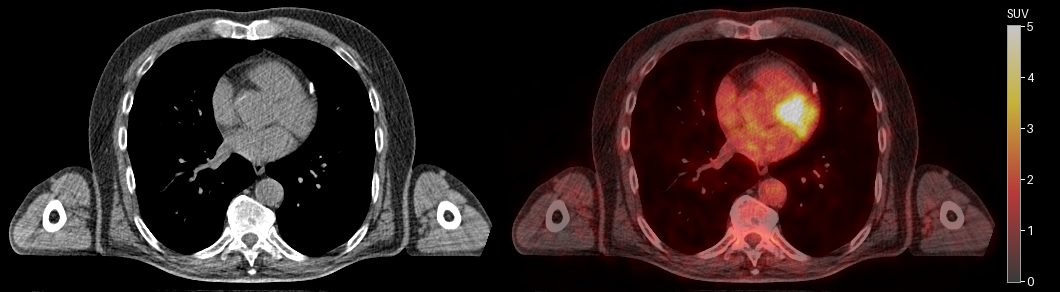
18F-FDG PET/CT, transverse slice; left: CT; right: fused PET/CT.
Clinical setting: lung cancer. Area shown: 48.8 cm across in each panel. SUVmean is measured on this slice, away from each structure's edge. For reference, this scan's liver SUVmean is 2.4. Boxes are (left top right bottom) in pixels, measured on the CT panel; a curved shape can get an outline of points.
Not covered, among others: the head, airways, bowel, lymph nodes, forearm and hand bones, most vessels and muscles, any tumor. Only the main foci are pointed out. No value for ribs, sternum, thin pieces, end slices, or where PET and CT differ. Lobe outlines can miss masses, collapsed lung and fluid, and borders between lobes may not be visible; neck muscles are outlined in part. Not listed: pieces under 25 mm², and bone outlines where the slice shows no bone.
Thoracic level.
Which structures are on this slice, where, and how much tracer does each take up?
Lower lobe of the left lung, (266 128 375 254), mean SUV 0.5, well below the liver. Lower lobe of the right lung, (129 137 254 253), mean SUV 0.5, well below the liver. The middle lobe of the right lung is at (128 55 241 150), mean SUV 0.4, well below the liver. The upper lobe of the left lung is at (259 38 371 148), mean SUV 0.3, well below the liver. The upper lobe of the right lung is at (157 40 261 62). The heart muscle is at (275 91 319 136), mean SUV 4.3, above the liver. The left atrium is at (226 123 291 159), mean SUV 2.0, below the liver. The right atrium is at (209 77 236 125), mean SUV 1.9, below the liver. Left ventricle at (275 108 278 116). Right ventricle (251 60 301 99): mean SUV 1.6, below the liver. Aorta (234 91 265 124) and (254 177 284 205): mean SUV 2.0, below the liver. Left paraspinal muscles (257 255 298 271): mean SUV 0.9. The right paraspinal muscles are at (203 255 244 270), mean SUV 0.8. The left humerus is at (437 201 460 229), mean SUV 0.5. Right humerus, (43 200 65 231), mean SUV 0.3. Sternum: (227 22 259 39). The vertebrae (parts of two levels) are at (222 195 274 256) and (240 249 258 265), mean SUV 1.3. Right ribs: (137 58 151 74) and (123 94 131 113) and (118 128 127 150) and (128 168 134 193) and (135 217 162 251) and outline 227,227 232,237 221,251 202,258 195,256 214,244. Left ribs: (336 49 359 70) and (369 89 378 111) and (376 129 382 151) and (372 174 378 202) and (343 226 365 253) and outline 273,228 284,243 304,257 303,260 283,254 270,241 268,236.